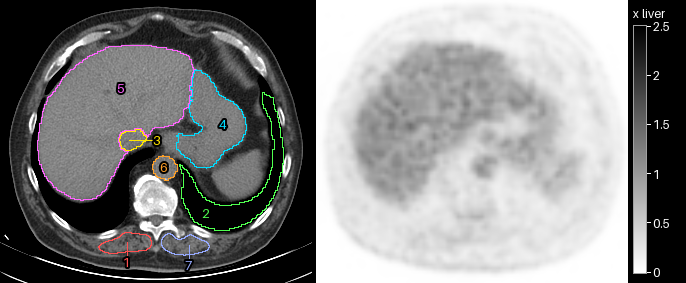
[18F]FDG PET/CT, axial view; left: CT; right: PET, darker meaning more uptake.
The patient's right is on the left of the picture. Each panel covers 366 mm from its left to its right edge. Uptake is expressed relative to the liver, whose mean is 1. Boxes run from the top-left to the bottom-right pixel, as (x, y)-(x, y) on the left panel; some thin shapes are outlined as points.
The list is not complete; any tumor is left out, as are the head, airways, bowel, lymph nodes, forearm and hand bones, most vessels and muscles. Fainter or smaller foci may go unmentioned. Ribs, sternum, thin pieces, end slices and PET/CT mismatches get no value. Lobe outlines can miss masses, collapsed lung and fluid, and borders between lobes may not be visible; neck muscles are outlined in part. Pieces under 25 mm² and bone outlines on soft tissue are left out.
Level of the lung bases and upper abdomen.
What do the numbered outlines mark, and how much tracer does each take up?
1: right deep back muscles, mean uptake 0.4 times the liver's
2: left lower lobe, mean uptake 0.2 times the liver's
3: inferior vena cava, mean uptake 0.8 times the liver's
4: stomach, mean uptake 0.8 times the liver's
5: liver, here 1.0 times the whole liver's mean
6: aorta, mean uptake 0.9 times the liver's
7: left deep back muscles, mean uptake 0.3 times the liver's
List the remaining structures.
Right lower lobe: outline (35, 124) (34, 158) (38, 171) (56, 196) (74, 205) (90, 205) (101, 200) (114, 186) (126, 161) (139, 152) (150, 151) (150, 155) (138, 160) (128, 170) (127, 212) (113, 227) (102, 231) (80, 230) (50, 207) (44, 199) (32, 164) and (47, 69)-(63, 91); mean uptake 0.3 times the liver's
Left upper lobe: (260, 77)-(271, 96)
Spleen: (211, 149)-(261, 198); mean uptake 0.6 times the liver's
Vertebra: (134, 187)-(176, 215) and (141, 222)-(183, 239)
Right ribs: (45, 62)-(60, 79) and (29, 112)-(36, 132) and (28, 168)-(37, 190) and (51, 212)-(69, 229) and (98, 231)-(116, 238)
Left ribs: (260, 69)-(265, 74) and (278, 107)-(284, 124) and (282, 155)-(290, 176) and (251, 207)-(271, 228) and (191, 226)-(210, 237)